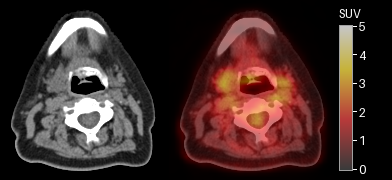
PET/CT with FDG, axial view; left: CT; right: fused PET/CT.
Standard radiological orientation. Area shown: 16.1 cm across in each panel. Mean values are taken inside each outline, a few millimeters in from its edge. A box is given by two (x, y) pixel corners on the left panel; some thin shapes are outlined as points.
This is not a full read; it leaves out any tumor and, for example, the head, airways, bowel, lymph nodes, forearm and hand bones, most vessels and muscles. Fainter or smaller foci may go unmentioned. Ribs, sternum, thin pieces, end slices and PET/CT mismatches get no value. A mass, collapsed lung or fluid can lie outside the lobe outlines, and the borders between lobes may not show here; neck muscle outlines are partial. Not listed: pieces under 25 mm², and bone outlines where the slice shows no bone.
Level of the upper cervical spine.
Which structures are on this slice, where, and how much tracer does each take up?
Cervical vertebra: (64, 98)-(112, 143)